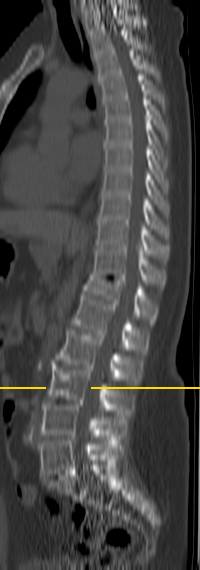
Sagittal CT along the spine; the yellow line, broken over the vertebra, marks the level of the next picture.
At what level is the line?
The line crosses the L3 vertebral body.
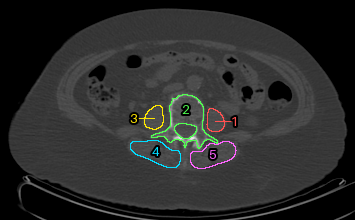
Transverse CT slice, bone window.
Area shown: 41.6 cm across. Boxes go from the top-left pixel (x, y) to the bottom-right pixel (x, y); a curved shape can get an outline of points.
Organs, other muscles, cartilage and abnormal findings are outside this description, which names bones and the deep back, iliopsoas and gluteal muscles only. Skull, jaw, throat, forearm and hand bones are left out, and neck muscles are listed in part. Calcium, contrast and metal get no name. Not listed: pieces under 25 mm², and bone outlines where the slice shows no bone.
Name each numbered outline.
1: left psoas
2: L3 vertebra
3: right psoas
4: right deep back muscles
5: left deep back muscles